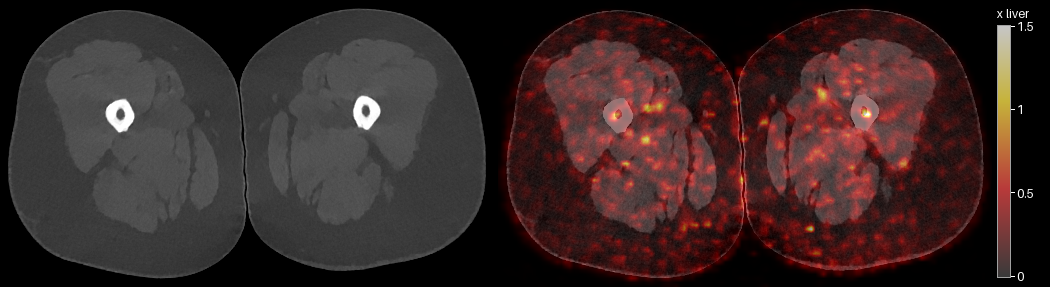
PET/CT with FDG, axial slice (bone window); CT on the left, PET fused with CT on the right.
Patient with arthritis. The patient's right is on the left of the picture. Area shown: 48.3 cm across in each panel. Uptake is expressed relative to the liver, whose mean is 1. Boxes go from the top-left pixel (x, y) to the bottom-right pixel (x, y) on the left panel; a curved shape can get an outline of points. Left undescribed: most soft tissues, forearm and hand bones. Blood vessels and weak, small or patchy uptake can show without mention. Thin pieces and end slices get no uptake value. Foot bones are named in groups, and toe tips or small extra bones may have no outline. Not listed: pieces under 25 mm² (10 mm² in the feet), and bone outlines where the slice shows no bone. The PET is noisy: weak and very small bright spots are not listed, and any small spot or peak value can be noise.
Thighs.
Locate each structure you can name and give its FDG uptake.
The left femur is at (353, 92) to (381, 130), mean uptake 0.4 times the liver's. Right femur (105, 97) to (133, 131): mean uptake 0.3 times the liver's.